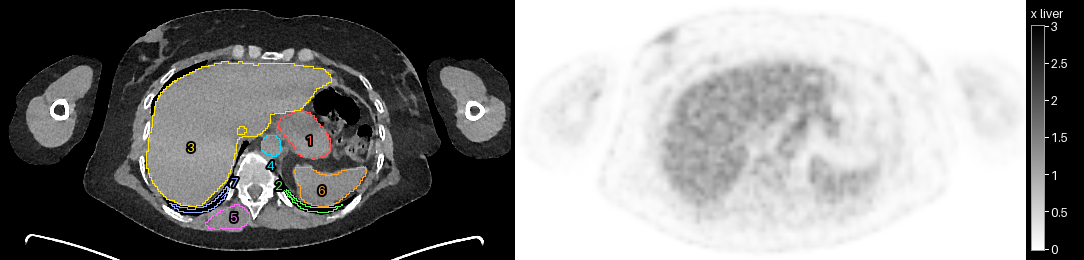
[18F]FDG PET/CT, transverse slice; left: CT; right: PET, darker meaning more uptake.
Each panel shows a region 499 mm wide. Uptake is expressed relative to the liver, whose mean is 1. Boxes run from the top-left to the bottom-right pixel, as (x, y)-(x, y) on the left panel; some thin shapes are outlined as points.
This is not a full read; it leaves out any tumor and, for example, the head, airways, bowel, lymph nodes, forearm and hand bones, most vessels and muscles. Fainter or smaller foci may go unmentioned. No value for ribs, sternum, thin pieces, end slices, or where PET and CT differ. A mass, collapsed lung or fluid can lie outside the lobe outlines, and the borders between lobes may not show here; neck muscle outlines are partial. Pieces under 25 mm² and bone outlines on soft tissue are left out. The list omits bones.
Lower chest and upper abdomen.
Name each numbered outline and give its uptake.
1: stomach with its contents, about 0.6 x liver
2: lower lobe of the left lung
3: liver, here 1.0 times the whole liver's mean
4: aorta, about 0.9 x liver
5: right paraspinal muscles, about 0.3 x liver
6: spleen, about 0.8 x liver
7: lower lobe of the right lung
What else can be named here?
Middle lobe of the right lung: (168, 63)-(200, 82)
IVC: (238, 127)-(245, 133)
Left paraspinal muscles: (259, 206)-(307, 228); about 0.3 x liver